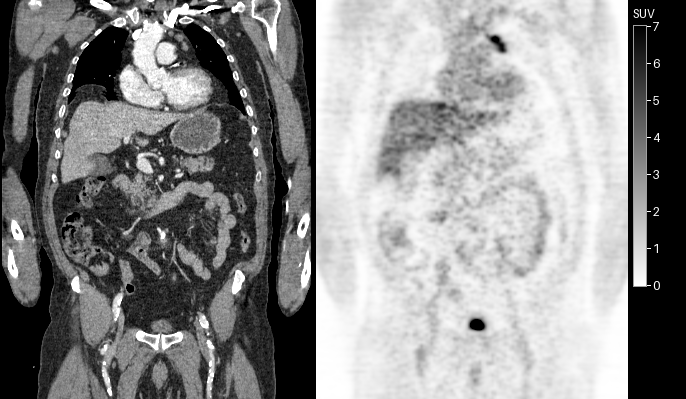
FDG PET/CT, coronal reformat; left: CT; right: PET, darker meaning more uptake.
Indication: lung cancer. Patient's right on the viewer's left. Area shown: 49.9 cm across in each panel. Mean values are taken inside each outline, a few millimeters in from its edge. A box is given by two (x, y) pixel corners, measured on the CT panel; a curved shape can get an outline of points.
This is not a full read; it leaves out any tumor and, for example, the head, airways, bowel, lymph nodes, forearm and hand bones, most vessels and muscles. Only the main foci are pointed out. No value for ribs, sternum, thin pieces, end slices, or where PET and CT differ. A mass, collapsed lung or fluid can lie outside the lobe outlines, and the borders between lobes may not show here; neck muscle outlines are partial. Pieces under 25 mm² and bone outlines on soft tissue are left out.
The plane lies in the middle of the trunk.
| Structure | Location | Uptake |
|---|---|---|
| bladder | (151, 319)-(170, 332) | peak above the display maximum of SUV 7 |
| gallbladder | (88, 153)-(111, 174) | mean SUV 1.4, below the liver |
| liver | (61, 101)-(187, 183) and (138, 139)-(147, 145) | mean SUV 3.4 |
| lower lobe of the right lung | (68, 92)-(73, 101) and (106, 94)-(109, 98) | - |
| middle lobe of the right lung | (71, 66)-(116, 98) | mean SUV 0.5, well below the liver |
| upper lobe of the left lung | outline (190, 24) (198, 26) (209, 34) (224, 54) (231, 73) (231, 80) (242, 102) (243, 112) (230, 103) (229, 90) (223, 81) (200, 63) (202, 62) (197, 57) (196, 49) (183, 32) | mean SUV 0.5, well below the liver |
| upper lobe of the right lung | (77, 27)-(126, 65) | mean SUV 0.5, well below the liver |
| pancreas | (127, 171)-(154, 206) and (175, 156)-(213, 173) | mean SUV 1.5, below the liver |
| stomach with its contents | (169, 111)-(220, 153) | mean SUV 0.9, well below the liver |
| heart muscle | outline (185, 64) (194, 64) (203, 68) (212, 81) (213, 89) (209, 99) (203, 105) (180, 110) (169, 106) (165, 102) (162, 92) (177, 104) (189, 104) (198, 101) (205, 92) (205, 81) (195, 71) (171, 75) (172, 69) | mean SUV 1.4, below the liver |
| right atrium | (118, 64)-(158, 105) | mean SUV 2.4, below the liver |
| left ventricle | (160, 72)-(204, 103) | mean SUV 2.9, similar to the liver |
| aorta | (132, 25)-(166, 85) | mean SUV 2.3, below the liver |
| left external iliac or femoral artery | (200, 314)-(208, 335) | - |
| left femoral artery | (206, 338)-(212, 347) | - |
| right external iliac or femoral artery | (112, 293)-(121, 320) | - |
| left external iliac or femoral vein | (195, 321)-(205, 345) | mean SUV 1.3, well below the liver |
| right external iliac or femoral vein | (115, 311)-(123, 342) | - |
| portal or splenic vein | (136, 158)-(153, 173) and (174, 169)-(182, 177) and (122, 135)-(129, 142) | mean SUV 2.1, below the liver |
| pulmonary artery | (155, 42)-(173, 63) | mean SUV 2.5, below the liver |
| left iliopsoas muscle | (210, 276)-(235, 337) | mean SUV 0.8 |
| right iliopsoas muscle | (80, 286)-(111, 343) | mean SUV 1.0 |
| left pubis | (161, 332)-(182, 349) | mean SUV 1.6 |
| left iliac bone | (232, 270)-(243, 292) | mean SUV 0.9 |
| right pubis | (136, 330)-(158, 349) | mean SUV 1.4 |
| right iliac bone | (71, 276)-(79, 290) | - |
| left clavicle | (164, 12)-(169, 20) and (207, 0)-(217, 2) | - |
| right clavicle | (91, 0)-(109, 8) and (127, 8)-(137, 23) | mean SUV 1.2 |
| left humerus | (251, 0)-(279, 53) | mean SUV 0.7 |
| right humerus | (29, 0)-(40, 8) | - |
| left scapula | (232, 1)-(243, 11) | - |
| right ribs | (110, 18)-(125, 26) and (94, 29)-(100, 33) and (80, 42)-(88, 48) and (72, 56)-(78, 63) and (68, 74)-(72, 82) and (63, 88)-(69, 95) and (59, 105)-(64, 116) and (55, 128)-(59, 137) and (55, 151)-(59, 157) and (51, 174)-(55, 181) | - |
| left ribs | (179, 17)-(192, 22) and (204, 26)-(209, 31) and (216, 39)-(223, 46) and (227, 55)-(232, 61) and (232, 71)-(237, 80) and (240, 88)-(246, 95) and (247, 106)-(251, 115) and (252, 126)-(256, 133) and (253, 148)-(257, 155) and (256, 171)-(260, 180) | - |
Focal uptake in the chest, left of the midline, at (173, 35)-(189, 51): peak above the display maximum of SUV 7.